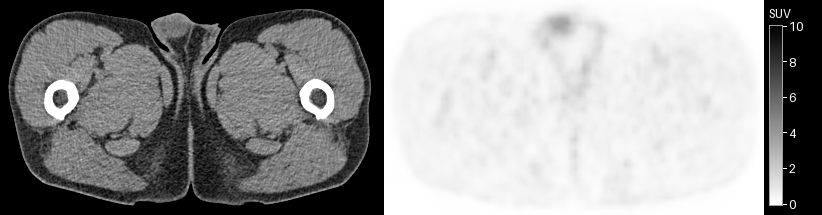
PET/CT with FDG, transverse slice; left: CT; right: PET, darker meaning more uptake.
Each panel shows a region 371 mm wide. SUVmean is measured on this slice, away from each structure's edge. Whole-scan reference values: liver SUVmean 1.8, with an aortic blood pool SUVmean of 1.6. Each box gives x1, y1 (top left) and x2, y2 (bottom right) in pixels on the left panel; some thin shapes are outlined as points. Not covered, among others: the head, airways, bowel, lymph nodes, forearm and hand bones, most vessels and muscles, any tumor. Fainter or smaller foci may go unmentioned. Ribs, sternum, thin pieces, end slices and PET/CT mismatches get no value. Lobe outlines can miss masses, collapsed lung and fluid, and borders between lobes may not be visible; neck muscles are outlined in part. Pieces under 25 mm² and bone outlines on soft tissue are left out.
Level of the upper thighs, below the pelvic bones.
Structures:
Left gluteus maximus: x1=258 y1=127 x2=340 y2=186; mean SUV 0.5
Right gluteus maximus: x1=49 y1=131 x2=133 y2=186; mean SUV 0.5
Left femur: x1=300 y1=79 x2=334 y2=118; mean SUV 0.8
Right femur: x1=44 y1=79 x2=78 y2=119; mean SUV 0.8